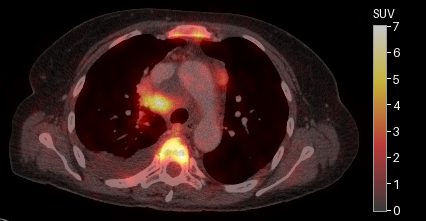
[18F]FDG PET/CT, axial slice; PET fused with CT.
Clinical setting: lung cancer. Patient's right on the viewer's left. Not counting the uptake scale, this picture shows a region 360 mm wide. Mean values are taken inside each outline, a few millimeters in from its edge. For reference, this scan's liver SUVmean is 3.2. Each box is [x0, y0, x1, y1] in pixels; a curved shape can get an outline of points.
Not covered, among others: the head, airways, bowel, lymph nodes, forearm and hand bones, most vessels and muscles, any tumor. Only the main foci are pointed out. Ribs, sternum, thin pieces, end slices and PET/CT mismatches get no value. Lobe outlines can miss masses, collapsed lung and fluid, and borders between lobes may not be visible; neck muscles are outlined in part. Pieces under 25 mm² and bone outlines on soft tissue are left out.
The slice passes through the chest.
On this slice:
Lower lobe of the left lung: [203, 153, 257, 183]; mean SUV 0.5, well below the liver
Upper lobe of the left lung: [202, 38, 287, 169]; mean SUV 0.4, well below the liver
Upper lobe of the right lung: [75, 35, 184, 155]; mean SUV 0.5, well below the liver
Aorta: [178, 61, 221, 152]; mean SUV 1.1, well below the liver
Left paraspinal muscles: [175, 185, 205, 201]; mean SUV 0.6
Right paraspinal muscles: [137, 182, 167, 197]; mean SUV 0.6
Left scapula: [257, 146, 313, 194]
Right scapula: [39, 133, 80, 178]
Sternum: [169, 25, 209, 36]
Vertebrae (parts of two levels): [161, 138, 186, 152] and [141, 158, 202, 189] and [166, 190, 172, 200]
Right ribs: [111, 30, 139, 46] and [74, 76, 84, 95] and [68, 111, 74, 130] and [74, 145, 84, 166] and outline 155,156 158,159 158,167 138,183 131,186 111,186 106,183 109,179 127,179 137,175 151,164
Left ribs: [243, 35, 264, 49] and [282, 82, 290, 100] and [286, 118, 293, 135] and [272, 147, 282, 167] and [189, 159, 205, 183] and [228, 181, 256, 191]
A focus of increased uptake lies in the chest, near the midline, at [144, 96, 169, 109]; SUV up to 6.5 here.